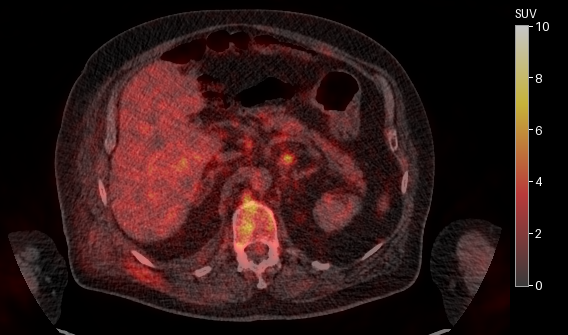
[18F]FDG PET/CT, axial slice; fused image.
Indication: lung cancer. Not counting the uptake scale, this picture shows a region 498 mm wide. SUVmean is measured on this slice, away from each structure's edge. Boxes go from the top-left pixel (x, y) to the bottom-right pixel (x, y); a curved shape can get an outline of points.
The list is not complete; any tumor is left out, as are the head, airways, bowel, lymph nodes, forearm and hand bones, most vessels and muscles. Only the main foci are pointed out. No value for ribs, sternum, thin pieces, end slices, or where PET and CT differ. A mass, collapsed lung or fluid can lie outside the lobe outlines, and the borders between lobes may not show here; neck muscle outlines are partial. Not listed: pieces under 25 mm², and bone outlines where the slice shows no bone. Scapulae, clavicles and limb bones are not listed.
Abdomen.
| Structure | Location | Uptake |
|---|---|---|
| left adrenal | (292, 168) to (317, 181) | - |
| right adrenal | outline (218, 166) (221, 170) (214, 175) (211, 190) (205, 195) (205, 198) (198, 201) (196, 192) (202, 180) (206, 178) (210, 169) | - |
| left kidney | (313, 192) to (360, 231) | - |
| liver | (110, 58) to (225, 242) | mean SUV 2.6 |
| pancreas | outline (275, 114) (291, 115) (310, 131) (317, 132) (332, 148) (348, 155) (362, 171) (360, 179) (365, 183) (365, 190) (359, 191) (354, 182) (335, 173) (329, 167) (326, 154) (314, 142) (302, 142) (294, 134) (264, 127) (269, 117) | mean SUV 1.9 |
| spleen | (376, 192) to (389, 213) | - |
| stomach with its contents | (309, 69) to (360, 141) and (266, 108) to (281, 111) | mean SUV 0.7 |
| aorta | (250, 168) to (271, 191) | mean SUV 2.3 |
| IVC | (215, 151) to (238, 161) | - |
| portal or splenic vein | (309, 146) to (321, 161) and (193, 119) to (201, 127) | - |
| left paraspinal muscles | (269, 260) to (332, 298) | mean SUV 0.8 |
| right paraspinal muscles | (181, 266) to (252, 302) | mean SUV 0.9 |
| vertebrae (parts of two levels) | (233, 202) to (281, 270) and outline (268, 259) (272, 260) (272, 266) (265, 267) (261, 273) (262, 281) (266, 283) (266, 287) (257, 287) (259, 277) (252, 269) (243, 267) (243, 264) (246, 260) (254, 265) (259, 265) (263, 260) | no mean, as the focus overlaps it |
| right ribs | (99, 180) to (106, 205) and (133, 251) to (154, 267) and (196, 266) to (211, 275) | - |
| left ribs | (389, 131) to (397, 150) and (401, 172) to (406, 193) and (361, 245) to (380, 259) and (312, 262) to (328, 268) | - |
A focus of increased uptake lies in the spine, at (236, 194) to (260, 250); SUV up to 6.5 here. Focal uptake in the spine, at (260, 210) to (274, 232): SUV up to 5.4 here.
There is increased uptake at (283, 154) to (292, 163) (SUV up to 6.4 here).